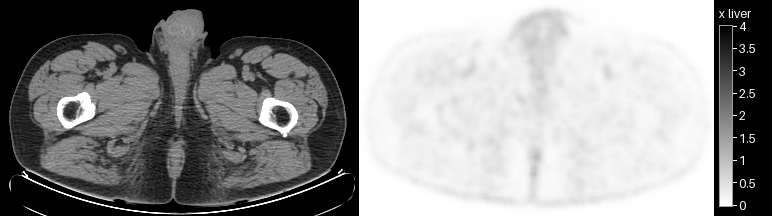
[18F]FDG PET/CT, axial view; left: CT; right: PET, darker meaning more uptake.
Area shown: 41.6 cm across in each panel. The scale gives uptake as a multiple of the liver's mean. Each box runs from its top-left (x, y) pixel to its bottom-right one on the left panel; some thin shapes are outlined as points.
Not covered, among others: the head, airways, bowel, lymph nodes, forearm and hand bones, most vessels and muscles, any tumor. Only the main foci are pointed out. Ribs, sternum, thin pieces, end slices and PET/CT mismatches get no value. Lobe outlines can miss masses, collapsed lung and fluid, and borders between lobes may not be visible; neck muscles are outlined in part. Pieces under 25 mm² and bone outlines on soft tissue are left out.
Upper thighs.
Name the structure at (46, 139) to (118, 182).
Right gluteus maximus, about 0.2 x liver.
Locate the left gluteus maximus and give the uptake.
At (228, 142) to (307, 185); about 0.2 x liver.
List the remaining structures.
Left femur: (260, 97) to (297, 134); about 0.2 x liver
Right femur: (56, 92) to (94, 128); about 0.2 x liver